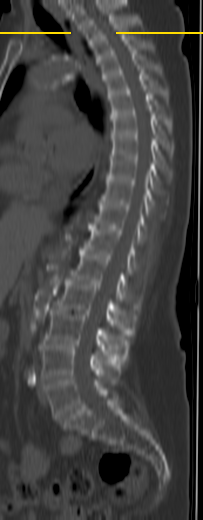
Sagittal CT along the spine; the yellow line, broken over the vertebra, marks the level of the next picture.
The line crosses the T2 vertebral body.
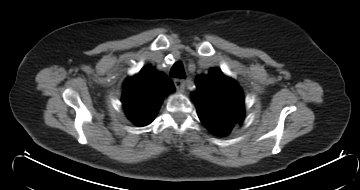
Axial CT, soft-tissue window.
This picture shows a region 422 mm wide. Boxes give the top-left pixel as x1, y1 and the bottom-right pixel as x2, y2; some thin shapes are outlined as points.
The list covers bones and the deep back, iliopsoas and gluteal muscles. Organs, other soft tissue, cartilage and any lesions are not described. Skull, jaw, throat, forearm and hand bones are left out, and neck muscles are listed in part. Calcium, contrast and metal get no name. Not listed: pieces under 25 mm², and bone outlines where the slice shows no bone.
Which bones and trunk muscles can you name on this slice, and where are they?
The T2 vertebra is at x1=166 y1=95 x2=191 y2=111 and x1=175 y1=126 x2=180 y2=132. Part of T3 at x1=154 y1=115 x2=175 y2=132 and x1=181 y1=117 x2=199 y2=131. Left 1st rib: x1=221 y1=62 x2=235 y2=77. Left 2nd rib at x1=245 y1=96 x2=253 y2=108. The left 3rd rib is at x1=245 y1=114 x2=252 y2=126 and x1=192 y1=111 x2=197 y2=120. The left 4th rib is at x1=214 y1=138 x2=239 y2=144. The right 1st rib is at x1=129 y1=61 x2=142 y2=75. The right 2nd rib is at x1=112 y1=100 x2=120 y2=111. Right 3rd rib: x1=129 y1=116 x2=162 y2=133. The left clavicle is at x1=199 y1=42 x2=215 y2=55. Right clavicle at x1=150 y1=36 x2=168 y2=49. The left scapula is at outline 292,105 295,106 295,110 288,113 283,121 285,131 278,145 280,149 272,153 274,147 271,145 275,144 275,139 260,137 273,130 278,124 282,109. The right scapula is at x1=63 y1=89 x2=91 y2=143. Left deep back muscles at x1=183 y1=129 x2=203 y2=147. The right deep back muscles are at x1=153 y1=127 x2=175 y2=145.